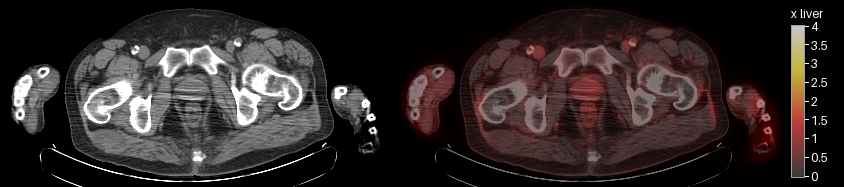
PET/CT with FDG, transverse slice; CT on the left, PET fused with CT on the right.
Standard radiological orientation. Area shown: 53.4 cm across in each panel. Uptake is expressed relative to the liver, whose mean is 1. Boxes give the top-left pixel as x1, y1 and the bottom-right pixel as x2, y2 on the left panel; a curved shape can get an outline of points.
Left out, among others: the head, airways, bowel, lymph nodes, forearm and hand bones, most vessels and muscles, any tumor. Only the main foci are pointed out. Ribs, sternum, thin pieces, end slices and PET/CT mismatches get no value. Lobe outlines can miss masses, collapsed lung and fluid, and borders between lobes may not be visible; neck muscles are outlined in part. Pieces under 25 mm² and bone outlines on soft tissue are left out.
The slice passes through the pelvis.
Structures:
Left femoral artery: x1=234 y1=37 x2=241 y2=45
Right femoral artery: x1=132 y1=46 x2=138 y2=53
Left femoral vein: x1=226 y1=41 x2=234 y2=52
Right femoral vein: x1=138 y1=46 x2=148 y2=58
Left gluteus maximus: x1=215 y1=107 x2=318 y2=161; about 0.2 x liver
Right gluteus maximus: x1=89 y1=130 x2=180 y2=162; about 0.3 x liver
Left iliopsoas muscle: x1=241 y1=42 x2=277 y2=67; about 0.3 x liver
Right iliopsoas muscle: x1=108 y1=55 x2=136 y2=73; about 0.3 x liver
Left ischium: x1=231 y1=83 x2=259 y2=124; about 0.2 x liver
Left pubis: x1=190 y1=46 x2=222 y2=74; about 0.4 x liver
Right ischium: x1=130 y1=96 x2=150 y2=132; about 0.2 x liver
Right pubis: x1=159 y1=48 x2=187 y2=76; about 0.4 x liver
Coccyx or lowest sacrum: x1=193 y1=151 x2=203 y2=161
Left femur: x1=242 y1=64 x2=302 y2=110; about 0.2 x liver
Right femur: x1=84 y1=79 x2=132 y2=123; about 0.2 x liver